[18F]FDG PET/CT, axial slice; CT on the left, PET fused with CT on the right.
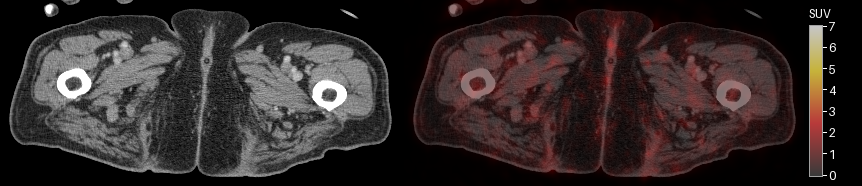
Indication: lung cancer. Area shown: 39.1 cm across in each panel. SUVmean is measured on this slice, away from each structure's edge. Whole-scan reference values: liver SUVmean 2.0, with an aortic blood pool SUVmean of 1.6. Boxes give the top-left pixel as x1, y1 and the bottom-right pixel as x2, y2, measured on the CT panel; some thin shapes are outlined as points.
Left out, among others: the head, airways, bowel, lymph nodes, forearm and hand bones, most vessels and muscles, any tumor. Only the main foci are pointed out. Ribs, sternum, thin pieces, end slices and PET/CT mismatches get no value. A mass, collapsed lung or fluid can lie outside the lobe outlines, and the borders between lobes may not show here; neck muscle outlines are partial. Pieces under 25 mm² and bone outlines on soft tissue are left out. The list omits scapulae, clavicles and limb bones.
Upper thighs.
Structures:
Left gluteus maximus: x1=266 y1=120 x2=332 y2=156; SUVmean 0.5
Right gluteus maximus: x1=56 y1=113 x2=134 y2=153; SUVmean 0.4